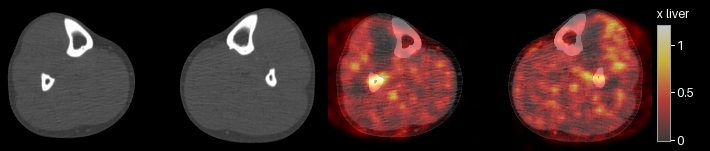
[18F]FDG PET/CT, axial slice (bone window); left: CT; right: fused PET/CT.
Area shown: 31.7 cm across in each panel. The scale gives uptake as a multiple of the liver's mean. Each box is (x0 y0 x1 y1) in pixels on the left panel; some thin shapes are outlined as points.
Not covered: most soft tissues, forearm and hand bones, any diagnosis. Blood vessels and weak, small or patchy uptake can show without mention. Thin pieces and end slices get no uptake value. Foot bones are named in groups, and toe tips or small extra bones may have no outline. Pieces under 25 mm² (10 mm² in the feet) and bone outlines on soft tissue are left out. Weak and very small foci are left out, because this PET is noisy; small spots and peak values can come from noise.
Lower legs.
On this slice:
- Left fibula: (265 67 276 87)
- Right fibula: (40 72 54 91)
- Left tibia: (226 13 257 56); mean uptake 0.3 times the liver's
- Right tibia: (63 17 92 58); mean uptake 0.3 times the liver's